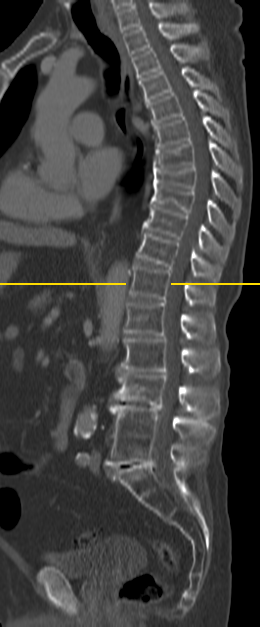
The yellow line on this side view shows where the following axial slice lies.
The slice is at T12.
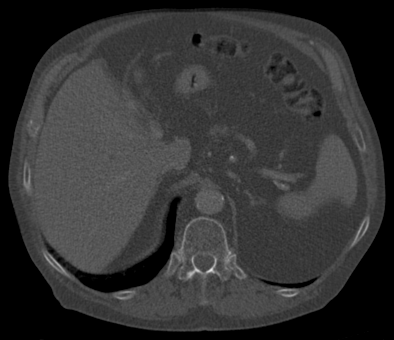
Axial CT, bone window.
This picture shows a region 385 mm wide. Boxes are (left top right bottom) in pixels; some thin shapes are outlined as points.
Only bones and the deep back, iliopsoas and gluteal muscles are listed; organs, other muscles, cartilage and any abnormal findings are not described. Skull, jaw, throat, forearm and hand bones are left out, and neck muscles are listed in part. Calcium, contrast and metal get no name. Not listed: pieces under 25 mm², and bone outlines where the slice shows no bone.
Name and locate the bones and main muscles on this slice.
[{"structure": "T12", "location": "(177 217 230 291)"}, {"structure": "left rib 9", "location": "(354 126 364 150)"}, {"structure": "left rib 10", "location": "(351 215 368 245)"}, {"structure": "left rib 11", "location": "(277 289 299 296)"}, {"structure": "left rib 12", "location": "(229 256 247 279)"}, {"structure": "right rib 8", "location": "(28 120 33 128)"}, {"structure": "right rib 9", "location": "(24 160 30 188)"}, {"structure": "right rib 10", "location": "(41 249 68 276)"}, {"structure": "right rib 11", "location": "(112 291 134 298)"}, {"structure": "right rib 12", "location": "(166 253 179 274)"}, {"structure": "left paraspinal muscles", "location": "(211 282 277 314)"}, {"structure": "right paraspinal muscles", "location": "(126 282 196 316)"}]